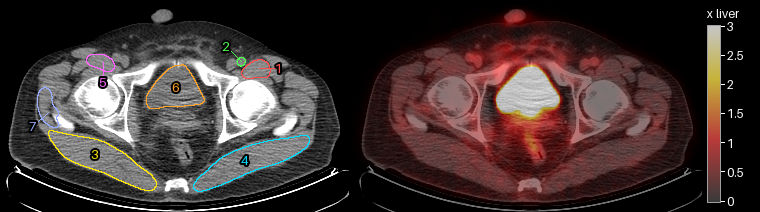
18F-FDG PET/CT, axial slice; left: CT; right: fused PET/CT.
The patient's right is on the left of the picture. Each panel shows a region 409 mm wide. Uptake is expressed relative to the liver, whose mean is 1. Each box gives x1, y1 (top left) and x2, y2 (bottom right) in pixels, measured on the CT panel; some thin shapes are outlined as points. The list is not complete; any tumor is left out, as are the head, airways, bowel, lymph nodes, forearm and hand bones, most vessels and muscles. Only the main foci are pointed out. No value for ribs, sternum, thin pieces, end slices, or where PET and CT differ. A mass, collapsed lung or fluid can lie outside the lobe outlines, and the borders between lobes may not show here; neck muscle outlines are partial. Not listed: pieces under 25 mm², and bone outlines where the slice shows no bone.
Pelvic level.
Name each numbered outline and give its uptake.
1: left iliopsoas muscle, about 0.3 x liver
2: left femoral artery
3: right gluteus maximus, about 0.4 x liver
4: left gluteus maximus, about 0.3 x liver
5: right iliopsoas muscle, about 0.4 x liver
6: bladder, peak above the display maximum of 3 x liver
7: right gluteus medius, about 0.5 x liver
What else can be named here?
Right femoral artery: x1=112 y1=53 x2=120 y2=61
Left femoral vein: x1=226 y1=59 x2=236 y2=69
Right femoral vein: x1=120 y1=56 x2=129 y2=66
Right gluteus minimus: x1=59 y1=103 x2=66 y2=113
Left pelvic bone around the acetabulum: outline 197,62 214,72 238,79 239,85 230,89 225,99 239,114 255,124 251,129 218,142 223,130 221,100 218,90 203,80 196,66; about 0.4 x liver
Right pelvic bone around the acetabulum: outline 153,63 156,65 150,77 133,89 127,104 126,127 132,140 128,142 100,127 96,123 97,118 110,113 123,96 123,91 111,81 112,76 136,72; about 0.6 x liver
Coccyx or lowest sacrum: x1=161 y1=177 x2=192 y2=191
Left femur: x1=230 y1=80 x2=275 y2=122 and x1=276 y1=115 x2=294 y2=134; about 0.1 x liver
Right femur: x1=74 y1=76 x2=119 y2=119 and x1=57 y1=117 x2=71 y2=128; about 0.3 x liver